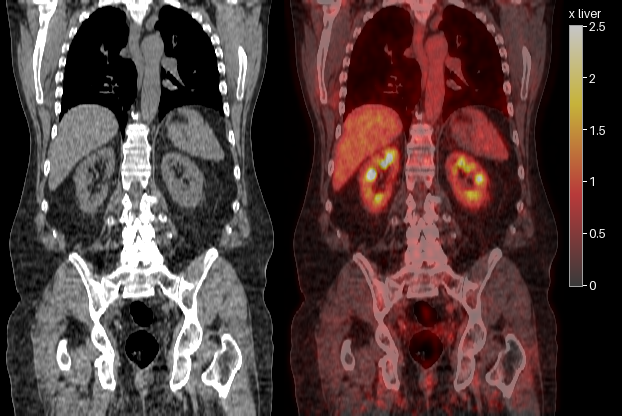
FDG PET/CT, coronal reformat; left: CT; right: fused PET/CT.
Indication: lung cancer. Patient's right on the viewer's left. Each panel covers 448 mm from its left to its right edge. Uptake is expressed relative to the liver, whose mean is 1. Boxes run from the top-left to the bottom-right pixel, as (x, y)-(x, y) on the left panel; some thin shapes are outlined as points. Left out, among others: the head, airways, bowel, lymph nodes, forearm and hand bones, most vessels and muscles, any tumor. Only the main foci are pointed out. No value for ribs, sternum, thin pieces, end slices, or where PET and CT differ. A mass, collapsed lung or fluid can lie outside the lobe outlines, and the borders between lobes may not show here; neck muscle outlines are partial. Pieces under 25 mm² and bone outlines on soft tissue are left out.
The plane lies in the back part of the trunk.
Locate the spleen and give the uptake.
At (166, 106)-(224, 159); mean uptake 0.7 times the liver's.
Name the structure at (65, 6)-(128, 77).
Right upper lobe, mean uptake 0.3 times the liver's.
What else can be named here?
Right scapula: outline (54, 0) (57, 0) (55, 12) (46, 28) (39, 69) (42, 102) (37, 102) (33, 59) (40, 30) (39, 6) (40, 3) (53, 3); mean uptake 0.5 times the liver's
Sacrum: (102, 263)-(179, 306); mean uptake 0.4 times the liver's
Right hip bone: outline (70, 253) (77, 253) (80, 256) (80, 259) (83, 260) (88, 269) (89, 277) (92, 278) (93, 282) (98, 282) (102, 288) (105, 309) (100, 313) (98, 321) (113, 350) (112, 374) (115, 385) (113, 390) (108, 390) (107, 387) (102, 387) (100, 384) (95, 360) (101, 357) (102, 353) (94, 346) (91, 340) (91, 332) (95, 322) (89, 312) (89, 297) (84, 282) (81, 281) (81, 275) (78, 274) (73, 263) (70, 262); mean uptake 0.5 times the liver's
Right lower lobe: (59, 63)-(136, 133); mean uptake 0.4 times the liver's
Pulmonary artery: (161, 59)-(176, 74)
Left ilium, acetabulum and ischium: outline (212, 247) (217, 250) (216, 259) (209, 271) (206, 272) (204, 281) (201, 282) (195, 294) (196, 318) (201, 328) (201, 343) (194, 352) (190, 353) (190, 371) (187, 381) (177, 390) (172, 390) (169, 382) (174, 368) (174, 347) (185, 321) (185, 313) (177, 302) (179, 285) (181, 278) (183, 278) (184, 282) (189, 282) (190, 285) (191, 282) (199, 281) (204, 271) (205, 256); mean uptake 0.3 times the liver's
Left gluteus medius: (202, 260)-(245, 334); mean uptake 0.2 times the liver's
Left gluteus maximus: (237, 328)-(242, 334)
Aorta: (141, 34)-(162, 121); mean uptake 0.7 times the liver's
Right humerus: (32, 0)-(53, 5)
Vertebrae (parts of 10 levels): (124, 0)-(149, 8) and (130, 9)-(144, 21) and (133, 116)-(136, 118) and (130, 125)-(143, 127) and (124, 131)-(149, 149) and (122, 150)-(150, 168) and (122, 172)-(149, 190) and (122, 194)-(130, 205) and (140, 194)-(154, 221) and (119, 206)-(154, 240) and (158, 213)-(165, 221) and (129, 216)-(131, 221) and (108, 216)-(114, 224) and (122, 225)-(154, 255) and (167, 231)-(171, 237) and (121, 244)-(160, 262); mean uptake 0.6 times the liver's
Left kidney: (161, 153)-(203, 209); mean uptake 1.2 times the liver's
Right kidney: (73, 147)-(114, 212); mean uptake 1.3 times the liver's
Left ribs: (166, 0)-(179, 8) and (192, 13)-(201, 21) and (203, 25)-(209, 30) and (211, 38)-(218, 43) and (215, 50)-(222, 58) and (218, 63)-(224, 74) and (220, 81)-(225, 93) and (224, 103)-(228, 115) and (229, 131)-(234, 143) and (235, 166)-(239, 177) and (233, 200)-(238, 212) and (228, 228)-(231, 234)
Left gluteus minimus: (202, 319)-(207, 324)
Right femur: (56, 341)-(70, 371)
Left upper lobe: (155, 6)-(217, 80); mean uptake 0.3 times the liver's
Right gluteus maximus: outline (42, 307) (47, 307) (54, 316) (63, 316) (61, 331) (49, 350) (50, 362) (54, 366) (61, 390) (69, 391) (70, 394) (73, 394) (75, 400) (83, 403) (83, 415) (55, 415) (54, 394) (45, 390) (40, 374) (40, 363) (34, 334) (37, 316); mean uptake 0.3 times the liver's
Right deep back muscles: (109, 241)-(115, 246)
Left lower lobe: (159, 66)-(222, 118) and (162, 69)-(165, 77); mean uptake 0.3 times the liver's
Right ribs: (99, 0)-(114, 5) and (79, 13)-(88, 21) and (69, 28)-(75, 37) and (62, 44)-(68, 52) and (59, 59)-(65, 68) and (56, 72)-(62, 83) and (56, 88)-(61, 96) and (55, 103)-(60, 115) and (51, 125)-(55, 140) and (44, 160)-(48, 174) and (42, 200)-(46, 212)
Liver: (48, 103)-(118, 190); here 1.1 times the whole liver's mean
Right gluteus medius: (48, 260)-(84, 315); mean uptake 0.2 times the liver's
Left scapula: (237, 47)-(246, 99) and (226, 0)-(236, 2)
Left femur: (202, 335)-(241, 399); mean uptake 0.2 times the liver's
Left iliopsoas: (185, 269)-(198, 277)
Right psoas: (114, 185)-(120, 199) and (108, 206)-(113, 212)
On PET there is increased uptake at (175, 160)-(179, 165) and (192, 175)-(198, 180), in or next to the left kidney (highest among them: peak above 2.5 times the liver's mean, the top of the scale). On PET there is increased uptake at (83, 169)-(91, 180), (92, 197)-(95, 199) and (96, 153)-(108, 168), in or next to the right kidney (brightest of these: peak above 2.5 times the liver's mean, the top of the scale).